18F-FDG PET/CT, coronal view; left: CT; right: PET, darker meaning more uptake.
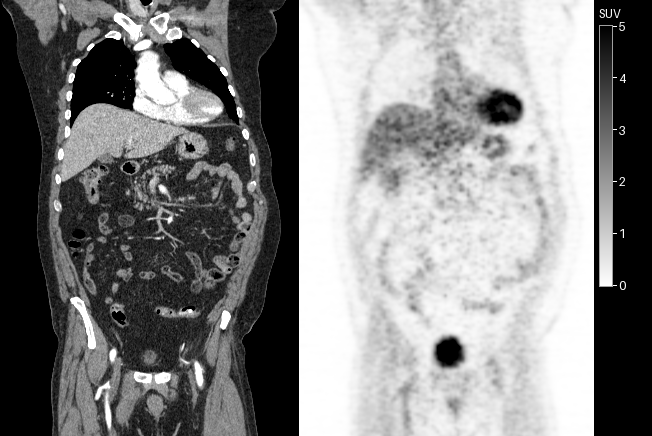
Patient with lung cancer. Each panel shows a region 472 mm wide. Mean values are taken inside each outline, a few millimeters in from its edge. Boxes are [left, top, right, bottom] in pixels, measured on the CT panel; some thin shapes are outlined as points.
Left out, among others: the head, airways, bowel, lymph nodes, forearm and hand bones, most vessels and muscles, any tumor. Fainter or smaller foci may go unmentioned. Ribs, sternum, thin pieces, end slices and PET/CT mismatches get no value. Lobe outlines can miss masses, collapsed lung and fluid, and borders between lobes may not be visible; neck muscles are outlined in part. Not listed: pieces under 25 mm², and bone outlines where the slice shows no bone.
The plane lies in the middle of the trunk.
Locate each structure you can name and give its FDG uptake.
Urinary bladder, [144, 351, 155, 364], peak above SUV 5, the top of the scale. Gallbladder, [98, 153, 111, 162], SUVmean 1.2. Liver, [61, 103, 187, 180], SUVmean 2.5. Right lower lobe, [70, 92, 105, 123], SUVmean 0.3. Right middle lobe, [73, 86, 133, 108], SUVmean 0.7. Left upper lobe outline 178,39 188,39 219,69 219,72 226,80 226,87 234,103 238,122 228,115 224,101 212,88 173,66 175,64 169,54 166,53 164,44 174,43: SUVmean 0.4. The right upper lobe is at [73, 38, 135, 91], SUVmean 0.4. The pancreas is at outline 158,165 170,165 174,166 174,169 165,173 159,172 156,177 153,177 151,174 145,174 143,186 139,176 147,169 and [135, 184, 146, 199] and [151, 200, 154, 205] and [135, 203, 138, 207], SUVmean 1.6. Stomach, [178, 131, 207, 158] and [134, 163, 136, 166], SUVmean 2.2. Left thyroid lobe at [144, 8, 146, 16]. Right thyroid lobe, [129, 0, 143, 16], SUVmean 1.6. Myocardium, [177, 88, 223, 120], SUVmean 4.6. The right atrium is at [133, 89, 160, 117], SUVmean 2.2. Left ventricle, [197, 95, 218, 112], SUVmean 4.8. Right ventricle [156, 101, 207, 124]: SUVmean 2.1. Aorta [137, 51, 171, 102]: SUVmean 1.7. The left femoral artery is at [194, 360, 202, 385]. Right external iliac or femoral artery at [109, 348, 114, 361]. The left femoral vein is at [188, 369, 193, 383]. The right external iliac or femoral vein is at [112, 357, 120, 381]. Portal and splenic vein at [126, 139, 132, 147]. Junction of the right ventricular outflow tract and the main pulmonary artery, [161, 71, 193, 98], SUVmean 1.4. The right gluteus medius is at [68, 323, 75, 342]. Right gluteus minimus [75, 312, 85, 346]: SUVmean 1.1. Left iliopsoas, [206, 322, 219, 362], SUVmean 0.9. Right iliopsoas [87, 320, 107, 382]: SUVmean 1.1. Left pubic bone near the pubic tubercle [155, 372, 169, 383]: SUVmean 1.1. Left ilium at [220, 310, 229, 329]. Right ilium outline 74,297 80,298 85,307 94,337 93,347 88,346 84,319 70,301 70,298: SUVmean 1.2. The right pubic bone near the pubic tubercle is at [133, 372, 150, 383], SUVmean 1.3. Left clavicle, [150, 13, 168, 33], SUVmean 1.1. The right clavicle is at [114, 13, 140, 39], SUVmean 1.1. The right ribs are at [105, 31, 119, 38] and [87, 43, 93, 49] and [73, 58, 80, 65] and [68, 73, 73, 82] and [67, 91, 71, 100] and [65, 110, 69, 118] and [65, 126, 69, 136] and [58, 148, 62, 159] and [56, 174, 59, 182] and [53, 200, 60, 209]. Left ribs: [173, 28, 180, 37] and [192, 39, 198, 46] and [208, 54, 214, 60] and [220, 67, 226, 74] and [228, 84, 234, 95] and [237, 107, 240, 117] and [242, 129, 247, 138] and [250, 153, 254, 164].
On PET there is increased uptake at [137, 338, 161, 365], in or next to the urinary bladder (peak above SUV 5, the top of the scale).